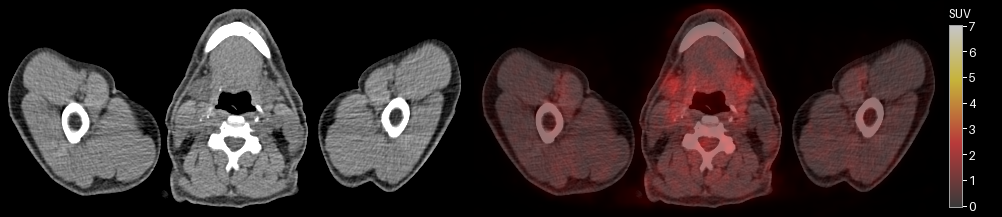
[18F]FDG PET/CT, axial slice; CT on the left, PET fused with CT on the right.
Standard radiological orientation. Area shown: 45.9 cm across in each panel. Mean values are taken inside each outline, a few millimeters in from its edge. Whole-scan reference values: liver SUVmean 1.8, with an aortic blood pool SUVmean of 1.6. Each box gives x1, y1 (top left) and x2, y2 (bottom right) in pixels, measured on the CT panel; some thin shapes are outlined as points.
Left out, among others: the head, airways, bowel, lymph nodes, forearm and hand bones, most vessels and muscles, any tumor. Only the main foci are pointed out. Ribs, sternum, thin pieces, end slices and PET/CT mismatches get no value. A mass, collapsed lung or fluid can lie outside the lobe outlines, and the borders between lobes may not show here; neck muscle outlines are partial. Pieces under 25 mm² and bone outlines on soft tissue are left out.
Level of the middle cervical spine.
The left humerus is at x1=382 y1=97 x2=408 y2=138, SUVmean about 0.9. Right humerus x1=62 y1=102 x2=88 y2=144: SUVmean about 0.8. Cervical vertebrae (parts of two levels), x1=228 y1=115 x2=244 y2=122 and outline 223,123 234,129 247,123 248,134 258,140 258,151 245,150 238,155 238,168 226,170 228,154 222,148 209,145 212,134 222,133, SUVmean about 1.4.